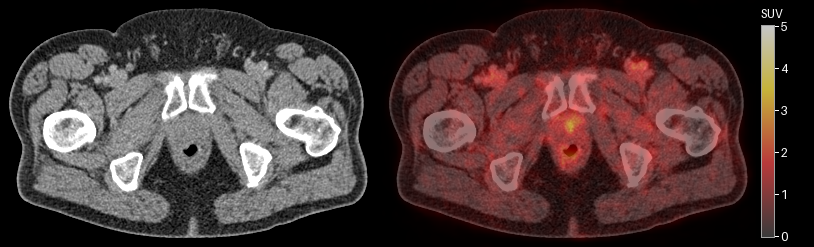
FDG PET/CT, axial slice; left: CT; right: fused PET/CT.
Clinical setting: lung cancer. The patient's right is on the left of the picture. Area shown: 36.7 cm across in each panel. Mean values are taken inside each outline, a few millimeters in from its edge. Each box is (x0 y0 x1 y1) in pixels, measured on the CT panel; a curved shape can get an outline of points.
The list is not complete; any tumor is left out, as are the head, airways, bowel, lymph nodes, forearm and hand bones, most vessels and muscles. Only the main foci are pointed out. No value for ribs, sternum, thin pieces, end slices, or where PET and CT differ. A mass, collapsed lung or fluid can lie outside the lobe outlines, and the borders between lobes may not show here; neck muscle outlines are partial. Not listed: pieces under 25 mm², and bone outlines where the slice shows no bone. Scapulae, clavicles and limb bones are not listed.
Pelvis.
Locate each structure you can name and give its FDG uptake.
| Structure | Location | Uptake |
|---|---|---|
| left iliac or femoral vein | (248 64 256 74) | - |
| left gluteus maximus | (217 154 350 222) | SUVmean 0.6 |
| right gluteus maximus | (36 160 167 220) | SUVmean 0.6 |
| left iliopsoas | (271 73 306 102) | SUVmean 0.9 |
| right iliopsoas | (77 89 101 116) | SUVmean 0.8 |
| left hip bone | (240 141 270 186) and (188 73 215 114) | SUVmean 1.0 |
| right hip bone | (110 152 142 191) and (162 77 186 122) | SUVmean 0.8 |